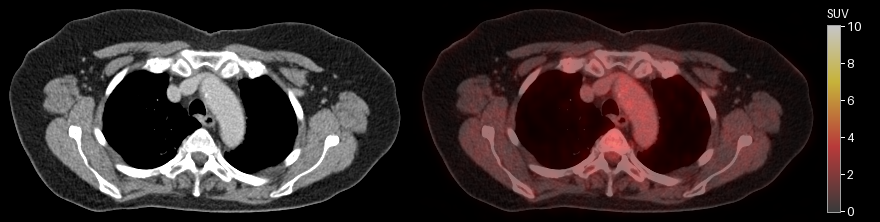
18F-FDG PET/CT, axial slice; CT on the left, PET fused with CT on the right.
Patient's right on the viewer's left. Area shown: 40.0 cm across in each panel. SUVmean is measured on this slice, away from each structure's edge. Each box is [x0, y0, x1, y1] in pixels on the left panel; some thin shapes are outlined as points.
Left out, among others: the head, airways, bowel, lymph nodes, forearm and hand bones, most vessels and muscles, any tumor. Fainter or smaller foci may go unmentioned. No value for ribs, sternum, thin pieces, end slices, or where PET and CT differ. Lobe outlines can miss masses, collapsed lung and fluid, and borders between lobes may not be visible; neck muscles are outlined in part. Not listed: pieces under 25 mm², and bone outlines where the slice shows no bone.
The slice passes through the chest.
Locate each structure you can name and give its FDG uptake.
| Structure | Location | Uptake |
|---|---|---|
| left lower lobe | [226, 150, 276, 171] | - |
| left upper lobe | [235, 77, 296, 162] | SUVmean about 0.7 |
| right upper lobe | [104, 70, 199, 168] | SUVmean about 0.7 |
| aorta | [203, 80, 243, 146] | SUVmean about 2.7 |
| left deep back muscles | [203, 175, 232, 194] | SUVmean about 1.0 |
| right deep back muscles | [164, 172, 192, 191] | SUVmean about 1.3 |
| left clavicle | [222, 63, 239, 76] | - |
| right clavicle | [171, 59, 191, 75] | - |
| left scapula | outline 330,135 336,136 338,142 327,149 321,161 313,169 301,175 294,182 289,193 274,195 273,193 284,184 316,164 323,153 325,140 | - |
| right scapula | outline 71,126 77,126 81,130 80,148 89,167 118,190 117,196 100,189 95,174 88,168 76,141 69,134 | - |
| sternum | [181, 50, 231, 68] | - |
| vertebrae (parts of two levels) | [184, 129, 216, 153] and [166, 155, 194, 177] and [204, 157, 229, 180] and [193, 178, 199, 196] | SUVmean about 3.2 |
| right ribs | [143, 58, 166, 73] and [106, 70, 125, 94] and [95, 129, 105, 145] and outline 182,148 184,152 180,160 165,173 138,177 124,173 116,166 143,171 156,169 176,157 | - |
| left ribs | [244, 61, 265, 77] and [289, 94, 302, 119] and [286, 149, 299, 165] and outline 217,151 236,170 265,180 265,182 255,185 232,176 218,161 | - |